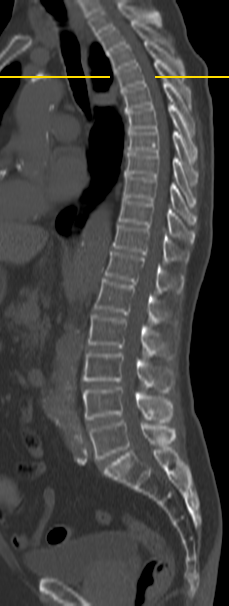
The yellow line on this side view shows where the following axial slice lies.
The line runs through the body of T4.
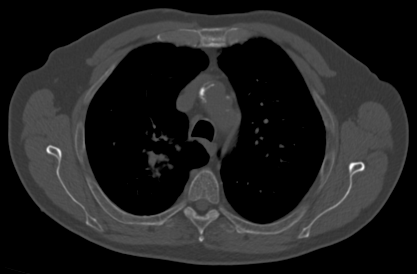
Transverse CT slice, bone window.
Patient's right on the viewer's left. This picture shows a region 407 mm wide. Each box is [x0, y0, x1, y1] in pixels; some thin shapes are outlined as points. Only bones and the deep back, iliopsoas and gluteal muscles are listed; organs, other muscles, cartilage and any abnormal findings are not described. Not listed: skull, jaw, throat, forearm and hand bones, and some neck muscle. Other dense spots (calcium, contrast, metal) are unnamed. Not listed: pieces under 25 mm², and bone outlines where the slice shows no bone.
Anatomy:
T4: [188, 170, 217, 203] and [185, 211, 217, 233]
Part of T5: [185, 207, 196, 213] and [206, 210, 217, 215]
Left rib 3: [314, 91, 333, 130]
Left rib 4: [320, 153, 333, 187]
Left rib 5: outline 220,205 233,216 257,225 274,224 295,211 305,210 281,232 254,233 238,231 220,210
Right rib 3: [84, 67, 113, 99]
Right rib 4: [75, 123, 83, 161]
Right rib 5: outline 88,179 115,207 132,216 154,216 184,200 186,202 160,224 123,223 100,206
Sternum: [195, 28, 233, 46]
Left scapula: outline 358,161 364,164 364,168 352,176 351,187 344,199 318,217 311,225 307,236 300,237 303,228 344,195 349,185 349,164
Right scapula: outline 49,145 61,151 59,175 65,187 96,220 100,228 86,222 84,210 64,189 56,173 57,160 46,151
Left paraspinal muscles: [206, 224, 237, 244]
Right paraspinal muscles: [163, 220, 194, 239]